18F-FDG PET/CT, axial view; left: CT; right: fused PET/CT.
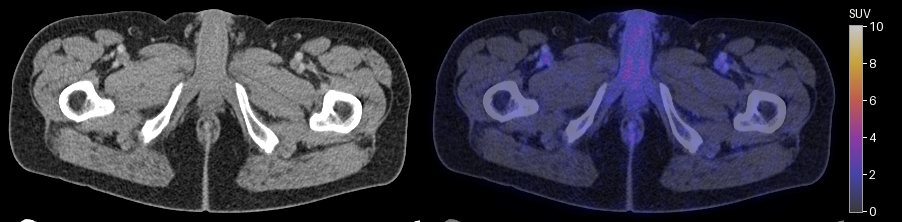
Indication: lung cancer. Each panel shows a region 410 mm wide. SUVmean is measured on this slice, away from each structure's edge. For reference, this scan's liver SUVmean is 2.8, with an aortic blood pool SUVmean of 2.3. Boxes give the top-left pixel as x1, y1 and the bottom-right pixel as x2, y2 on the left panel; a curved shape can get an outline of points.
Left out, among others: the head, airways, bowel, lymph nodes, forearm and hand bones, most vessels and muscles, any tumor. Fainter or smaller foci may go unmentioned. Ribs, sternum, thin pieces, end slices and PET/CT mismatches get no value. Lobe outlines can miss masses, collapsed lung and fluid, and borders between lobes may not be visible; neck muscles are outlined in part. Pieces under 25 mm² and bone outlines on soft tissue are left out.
Pelvis.
| Structure | Location | Uptake |
|---|---|---|
| left gluteus maximus | x1=241 y1=144 x2=366 y2=189 | SUVmean 0.6 |
| right gluteus maximus | x1=53 y1=130 x2=170 y2=184 | SUVmean 0.6 |
| left inferior pubic (ischiopubic) ramus and ischium | outline 236,82 243,87 252,114 277,138 270,152 259,146 248,132 234,91 | SUVmean 1.2 |
| right inferior pubic (ischiopubic) ramus and ischium | outline 181,82 180,94 167,123 155,137 145,141 142,128 147,121 164,111 174,88 | SUVmean 1.1 |
| left femur | x1=310 y1=90 x2=361 y2=133 | SUVmean 0.9 |
| right femur | x1=59 y1=81 x2=113 y2=121 | SUVmean 1.0 |